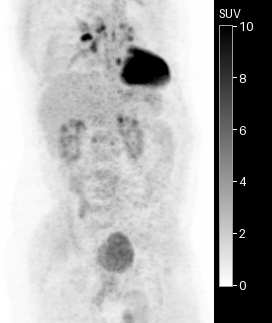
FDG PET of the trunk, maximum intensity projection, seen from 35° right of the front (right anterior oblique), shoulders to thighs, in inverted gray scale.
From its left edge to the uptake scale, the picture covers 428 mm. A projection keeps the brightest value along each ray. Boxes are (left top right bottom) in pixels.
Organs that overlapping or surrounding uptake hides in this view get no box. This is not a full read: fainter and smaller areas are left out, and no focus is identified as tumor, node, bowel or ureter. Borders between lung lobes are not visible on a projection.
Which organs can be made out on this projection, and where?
Heart, (91 41 172 95), peak above SUV 10, the top of the scale. Liver (36 71 153 164): projected value about SUV 2.5. Left kidney, (109 108 151 164), peak SUV 7.8 in this picture. Right kidney (51 112 93 169): peak SUV 6.5 in this picture.
Increased uptake in the chest covers (69 15 108 64) (peak above SUV 10, the top of the scale). A focus of increased uptake lies in the chest, left of the midline, at (115 55 122 66); peak SUV 8.7 in this picture. Increased uptake in the left lung field, in or next to the left upper lobe covers (110 21 135 50) (peak SUV 6.7 in this picture). A focus of increased uptake lies in the chest, left of the midline, at (136 0 143 5); peak SUV 3.3 in this picture.
Further areas of uptake project over the abdomen or pelvis at (97 231 134 272); peak SUV 6.6 in this picture.